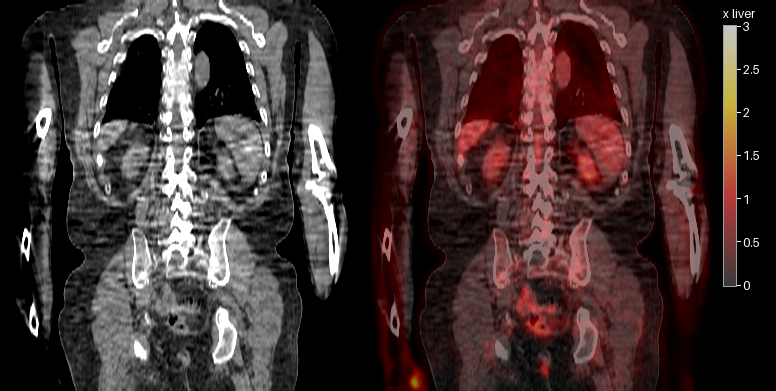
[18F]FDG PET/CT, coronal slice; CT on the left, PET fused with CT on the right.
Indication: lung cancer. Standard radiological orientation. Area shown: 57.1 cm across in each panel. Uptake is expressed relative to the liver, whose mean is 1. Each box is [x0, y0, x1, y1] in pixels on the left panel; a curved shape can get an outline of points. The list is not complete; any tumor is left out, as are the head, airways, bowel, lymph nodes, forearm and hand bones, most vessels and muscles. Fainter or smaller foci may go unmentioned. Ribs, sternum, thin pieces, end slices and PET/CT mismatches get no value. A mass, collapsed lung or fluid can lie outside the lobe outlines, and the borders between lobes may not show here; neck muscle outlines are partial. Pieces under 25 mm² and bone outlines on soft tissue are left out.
The plane lies in the back part of the trunk.
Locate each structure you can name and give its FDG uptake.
| Structure | Location | Uptake |
|---|---|---|
| left kidney | [211, 147, 234, 177] | - |
| right kidney | [121, 138, 149, 180] | about 1.1 x liver |
| liver | [99, 119, 126, 152] | here 1.0 times the whole liver's mean |
| lower lobe of the left lung | [194, 31, 259, 127] | about 0.4 x liver |
| lower lobe of the right lung | [103, 59, 161, 121] | about 0.5 x liver |
| upper lobe of the left lung | outline 217,25 224,25 233,34 243,56 247,80 237,53 228,43 227,34 217,30 and [200, 22, 214, 30] | - |
| upper lobe of the right lung | [124, 34, 160, 71] | about 0.4 x liver |
| spleen | [214, 116, 262, 184] | about 0.8 x liver |
| aorta | [194, 50, 210, 90] | - |
| left paraspinal muscles | [180, 3, 195, 24] and [194, 203, 209, 221] | about 0.4 x liver |
| right paraspinal muscles | [136, 185, 167, 240] and [156, 3, 173, 30] | about 0.3 x liver |
| left gluteus maximus | [249, 269, 282, 390] | about 0.3 x liver |
| right gluteus maximus | [93, 253, 131, 390] | about 0.2 x liver |
| left gluteus medius | [228, 228, 254, 296] | about 0.3 x liver |
| right gluteus medius | [124, 238, 132, 271] | - |
| left iliac bone | [208, 219, 230, 284] | about 0.6 x liver |
| left pelvic bone | [212, 307, 236, 362] | about 0.3 x liver |
| right iliac bone | [132, 228, 150, 287] | about 0.5 x liver |
| right ischium | [134, 341, 146, 359] | - |
| sacrum | [146, 238, 210, 284] | about 0.5 x liver |
| left humerus | [307, 125, 334, 193] | about 0.2 x liver |
| right humerus | [36, 106, 50, 137] | about 0.2 x liver |
| left scapula | outline 235,13 240,13 244,19 251,22 255,34 262,34 264,41 263,46 258,46 257,41 252,37 251,25 245,24 238,15 235,15 and [220, 3, 232, 12] | - |
| right scapula | outline 135,9 136,9 136,12 137,13 137,15 136,15 135,16 135,18 135,16 134,15 129,15 128,16 128,18 124,18 123,19 123,21 121,21 120,22 120,24 118,24 117,25 117,27 115,27 114,28 114,30 113,30 112,31 112,40 111,41 111,43 110,43 109,44 108,49 106,49 105,50 105,52 99,52 99,50 98,49 99,44 100,44 101,43 101,41 109,41 110,40 110,38 111,37 111,34 112,33 112,31 113,30 114,25 115,25 116,24 116,22 118,22 119,21 119,19 122,19 123,18 124,13 125,13 125,15 126,16 127,15 127,13 134,13 135,12 | - |
| vertebrae (parts of 15 levels) | [173, 0, 175, 5] and [175, 13, 179, 24] and outline 193,16 195,16 196,19 195,24 192,24 188,30 176,30 175,33 168,33 173,25 187,25 189,19 192,19 and [157, 19, 162, 24] and [181, 31, 187, 49] and [167, 34, 174, 43] and [168, 50, 175, 65] and [177, 50, 188, 65] and [166, 66, 188, 80] and [165, 81, 188, 96] and [167, 97, 174, 108] and [177, 97, 188, 112] and [166, 113, 171, 124] and [181, 113, 187, 124] and [165, 128, 171, 140] and [183, 128, 189, 140] and [161, 147, 173, 168] and [184, 147, 191, 162] and [162, 163, 195, 193] and [162, 185, 167, 193] and [187, 185, 191, 196] and [171, 194, 186, 218] and [201, 194, 206, 199] and [187, 203, 191, 215] and [170, 213, 187, 230] and [162, 222, 191, 243] | about 0.6 x liver |
| right ribs | [121, 31, 141, 43] and [150, 31, 164, 40] and [162, 47, 167, 55] and [113, 53, 124, 65] and [163, 63, 167, 71] and [108, 72, 115, 83] and [163, 78, 167, 87] and [162, 94, 165, 102] and [100, 97, 106, 108] and [160, 113, 164, 121] and [94, 122, 98, 137] and [160, 135, 164, 140] and [97, 156, 101, 165] and [105, 185, 109, 193] | - |
| left ribs | [200, 13, 235, 27] and [189, 31, 195, 43] and [240, 41, 248, 52] and [188, 50, 191, 55] and [247, 63, 253, 74] and [189, 66, 191, 71] and [252, 84, 259, 96] and [260, 109, 267, 124] and [189, 113, 192, 118] and [266, 141, 269, 155] and [262, 172, 266, 180] and [255, 188, 257, 193] | - |
There is a focus of increased uptake in or next to an elbow, forearm or hand (up to 2.3 x liver), at [51, 378, 55, 384].